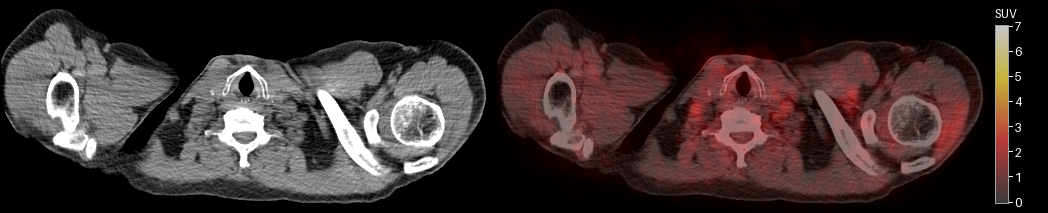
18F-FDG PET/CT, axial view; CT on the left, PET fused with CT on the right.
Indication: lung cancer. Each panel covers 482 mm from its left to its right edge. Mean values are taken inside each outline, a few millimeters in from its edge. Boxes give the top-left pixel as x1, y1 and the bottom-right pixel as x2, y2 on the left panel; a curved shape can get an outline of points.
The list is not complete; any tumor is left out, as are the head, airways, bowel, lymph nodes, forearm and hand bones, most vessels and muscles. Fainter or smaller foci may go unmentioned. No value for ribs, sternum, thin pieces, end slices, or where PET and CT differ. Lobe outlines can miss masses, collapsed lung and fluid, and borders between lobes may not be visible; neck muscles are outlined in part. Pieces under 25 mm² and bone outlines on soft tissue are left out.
The slice passes through the lower neck.
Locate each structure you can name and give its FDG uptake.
The left paraspinal muscles (part) are at x1=251 y1=149 x2=280 y2=178, mean SUV 1.0. Right paraspinal muscles (part) x1=201 y1=145 x2=233 y2=172: mean SUV 1.0. Left clavicle outline 318,89 332,98 385,171 373,173 349,154 318,97: mean SUV 0.8. The right clavicle is at x1=85 y1=139 x2=96 y2=157. Left humerus x1=391 y1=96 x2=444 y2=147: mean SUV 0.4. Right humerus x1=46 y1=72 x2=78 y2=132: mean SUV 0.4. The left scapula is at x1=364 y1=111 x2=390 y2=151 and x1=405 y1=157 x2=436 y2=173, mean SUV 0.8. The right scapula is at x1=53 y1=127 x2=87 y2=149, mean SUV 0.7. Cervical vertebrae (parts of two levels) x1=228 y1=109 x2=257 y2=118 and outline 226,114 237,125 251,125 260,116 263,120 270,120 280,136 271,136 252,148 245,157 248,165 240,165 240,153 233,145 221,141 217,135 204,133 209,129 225,128: mean SUV 1.2.